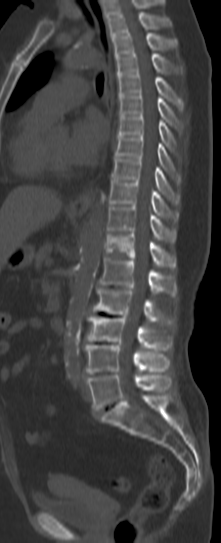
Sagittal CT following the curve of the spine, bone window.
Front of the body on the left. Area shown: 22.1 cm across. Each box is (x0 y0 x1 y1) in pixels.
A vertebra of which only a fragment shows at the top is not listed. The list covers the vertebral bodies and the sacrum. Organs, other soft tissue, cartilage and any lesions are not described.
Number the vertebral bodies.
The T1 vertebra is at (104 0 119 14) (only partly shown). T2 at (110 17 126 34). The T3 vertebra is at (113 36 132 53). T4 at (117 57 137 74). T5 at (118 75 140 95). The T6 vertebra is at (120 96 142 113). T7 at (120 117 143 134). The T8 vertebra is at (118 138 143 158). The T9 vertebra is at (113 159 140 179). T10 at (110 183 137 203). T11 at (108 207 135 230). T12: (107 235 134 251). The L1 vertebra is at (102 260 134 284). L2 at (99 291 131 314). L3 at (90 318 123 341). L4 at (88 345 119 371). The L5 vertebra is at (90 375 122 407). Sacrum and coccyx: (101 396 201 509).